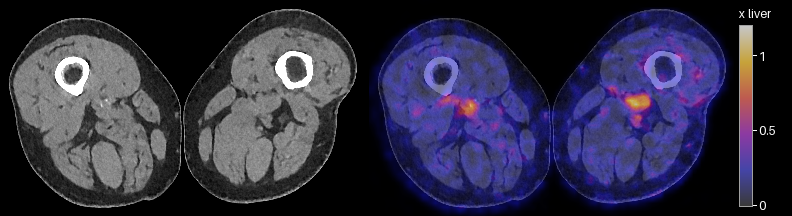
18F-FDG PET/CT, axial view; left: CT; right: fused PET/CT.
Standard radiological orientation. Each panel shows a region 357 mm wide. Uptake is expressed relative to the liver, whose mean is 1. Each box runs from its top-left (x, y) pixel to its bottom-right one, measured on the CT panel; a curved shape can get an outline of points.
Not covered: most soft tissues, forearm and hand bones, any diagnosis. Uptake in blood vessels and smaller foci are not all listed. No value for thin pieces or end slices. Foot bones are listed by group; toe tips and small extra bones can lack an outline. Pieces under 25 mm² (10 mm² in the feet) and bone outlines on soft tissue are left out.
The slice passes through the thighs.
On this slice:
- Left femur: (276, 50) to (313, 87); mean uptake 0.2 times the liver's
- Right femur: (55, 54) to (89, 93); mean uptake 0.1 times the liver's